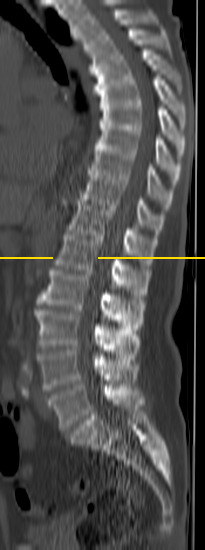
The yellow line on this side view shows where the following axial slice lies.
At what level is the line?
The line crosses the L1 vertebral body.
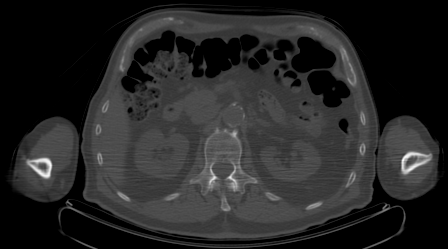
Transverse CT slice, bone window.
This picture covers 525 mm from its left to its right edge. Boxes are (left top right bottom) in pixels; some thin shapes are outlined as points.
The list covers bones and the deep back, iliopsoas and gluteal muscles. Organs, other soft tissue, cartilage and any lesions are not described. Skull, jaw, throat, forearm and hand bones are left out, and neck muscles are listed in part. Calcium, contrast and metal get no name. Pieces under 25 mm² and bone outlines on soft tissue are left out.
[{"structure": "part of T12", "location": "(221 195 229 210) and (227 182 235 190) and (210 182 216 189)"}, {"structure": "L1", "location": "(190 130 256 194)"}, {"structure": "left rib 7", "location": "(348 69 356 85)"}, {"structure": "left rib 8", "location": "(360 112 364 124)"}, {"structure": "left rib 9", "location": "(360 144 364 155)"}, {"structure": "left rib 10", "location": "(346 172 355 186)"}, {"structure": "left rib 11", "location": "(306 202 321 209)"}, {"structure": "left rib 12", "location": "(265 192 279 200)"}, {"structure": "right rib 7", "location": "(119 62 122 70)"}, {"structure": "right rib 8", "location": "(102 101 108 112)"}, {"structure": "right rib 9", "location": "(96 124 100 135)"}, {"structure": "right rib 10", "location": "(97 153 102 164)"}, {"structure": "right rib 11", "location": "(117 192 129 201)"}, {"structure": "right rib 12", "location": "(164 193 179 200)"}, {"structure": "left humerus", "location": "(401 151 431 174)"}, {"structure": "right humerus", "location": "(26 156 51 178)"}, {"structure": "left paraspinal muscles", "location": "(232 189 293 221)"}, {"structure": "right paraspinal muscles", "location": "(148 192 217 220)"}, {"structure": "right psoas muscle", "location": "(196 157 200 165)"}]